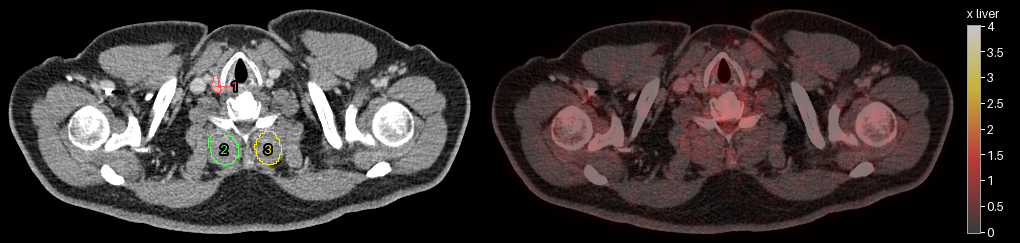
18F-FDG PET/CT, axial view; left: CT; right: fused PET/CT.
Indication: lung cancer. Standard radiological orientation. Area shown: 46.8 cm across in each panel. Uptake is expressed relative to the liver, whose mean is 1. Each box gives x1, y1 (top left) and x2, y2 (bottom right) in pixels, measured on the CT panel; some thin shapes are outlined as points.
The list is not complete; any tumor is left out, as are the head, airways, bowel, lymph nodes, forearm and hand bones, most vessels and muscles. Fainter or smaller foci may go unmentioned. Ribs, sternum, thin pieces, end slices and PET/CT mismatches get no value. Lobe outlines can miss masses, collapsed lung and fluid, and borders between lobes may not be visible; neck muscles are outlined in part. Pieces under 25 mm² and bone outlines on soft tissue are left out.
Level of the lower cervical spine.
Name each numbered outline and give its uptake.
1: right thyroid lobe
2: right deep back muscles (part), mean uptake 0.4 times the liver's
3: left deep back muscles (part), mean uptake 0.3 times the liver's
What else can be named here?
Left clavicle: outline 309,82 319,88 327,103 335,129 343,141 339,148 333,146 326,136 309,92; mean uptake 0.3 times the liver's
Right clavicle: outline 172,78 176,79 174,92 152,135 148,137 159,92; mean uptake 0.3 times the liver's
Left humerus: x1=371 y1=102 x2=413 y2=147; mean uptake 0.5 times the liver's
Right humerus: x1=68 y1=106 x2=110 y2=150; mean uptake 0.5 times the liver's
Left scapula: x1=344 y1=108 x2=379 y2=145 and x1=367 y1=162 x2=390 y2=176; mean uptake 0.3 times the liver's
Right scapula: x1=102 y1=116 x2=143 y2=151 and x1=100 y1=165 x2=123 y2=184; mean uptake 0.4 times the liver's
Cervical vertebrae (parts of two levels): x1=232 y1=95 x2=256 y2=118 and x1=254 y1=107 x2=259 y2=117 and x1=228 y1=108 x2=235 y2=118 and x1=256 y1=115 x2=276 y2=126 and x1=211 y1=118 x2=235 y2=127